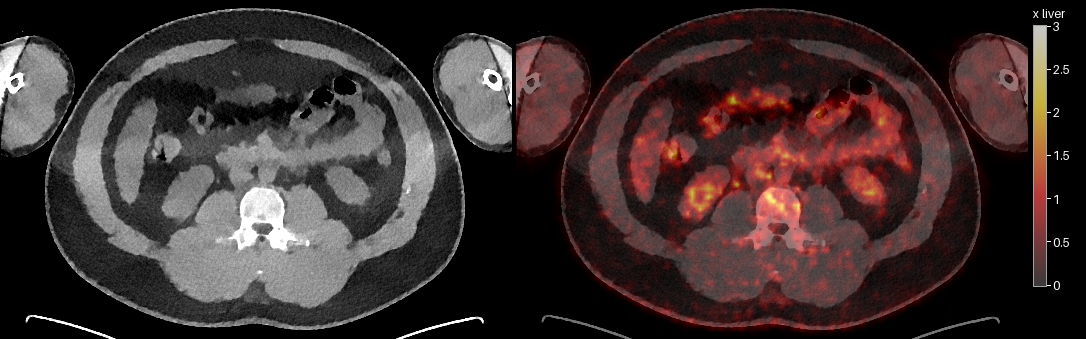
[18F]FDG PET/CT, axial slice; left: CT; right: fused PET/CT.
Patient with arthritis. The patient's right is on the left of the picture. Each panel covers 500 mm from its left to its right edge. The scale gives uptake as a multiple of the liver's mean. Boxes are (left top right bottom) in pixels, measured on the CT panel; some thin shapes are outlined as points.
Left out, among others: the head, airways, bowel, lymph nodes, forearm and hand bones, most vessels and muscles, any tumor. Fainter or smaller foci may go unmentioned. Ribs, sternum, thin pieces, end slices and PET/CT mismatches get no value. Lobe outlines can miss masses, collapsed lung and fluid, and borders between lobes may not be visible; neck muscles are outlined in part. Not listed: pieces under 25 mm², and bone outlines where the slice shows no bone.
The slice passes through the abdomen.
Anatomy and uptake:
- Left kidney: (327 167 367 203); mean uptake 1.3 times the liver's
- Right kidney: (163 165 212 218)
- Liver: (115 99 155 201)
- Aorta: (258 164 275 181); mean uptake 0.8 times the liver's
- Inferior vena cava: (229 167 251 181); mean uptake 1.2 times the liver's
- Left deep back muscles: (268 242 347 301); mean uptake 0.3 times the liver's
- Right deep back muscles: (169 243 254 298); mean uptake 0.2 times the liver's
- Left psoas: (284 186 322 229); mean uptake 0.3 times the liver's
- Right psoas: (197 191 237 230); mean uptake 0.2 times the liver's
- Vertebra: outline 253,188 272,190 281,199 281,226 298,238 307,239 307,246 288,240 282,249 275,238 267,238 273,225 260,221 249,227 257,237 249,238 243,246 239,247 235,238 216,243 241,226 239,207 245,193; mean uptake 1.0 times the liver's outside the focus
Focal uptake in the spine, at (251 194 258 201): peak uptake 2.6 times the liver's mean.